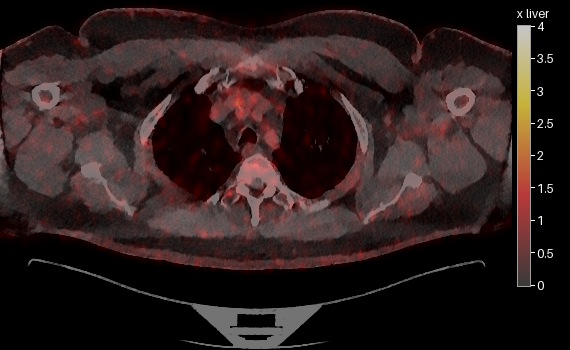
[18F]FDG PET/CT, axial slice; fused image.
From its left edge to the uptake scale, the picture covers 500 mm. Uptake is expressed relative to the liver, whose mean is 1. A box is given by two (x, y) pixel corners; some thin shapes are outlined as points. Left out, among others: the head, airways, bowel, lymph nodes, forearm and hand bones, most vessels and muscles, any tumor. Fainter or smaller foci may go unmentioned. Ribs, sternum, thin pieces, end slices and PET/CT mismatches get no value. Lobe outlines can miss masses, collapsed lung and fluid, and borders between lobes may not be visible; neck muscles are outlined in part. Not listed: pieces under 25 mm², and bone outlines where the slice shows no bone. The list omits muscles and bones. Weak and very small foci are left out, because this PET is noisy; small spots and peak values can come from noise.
Thoracic level.
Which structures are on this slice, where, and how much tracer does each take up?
Left upper lobe (273, 83)-(357, 197): mean uptake 0.2 times the liver's. Right upper lobe (150, 88)-(240, 197): mean uptake 0.2 times the liver's.